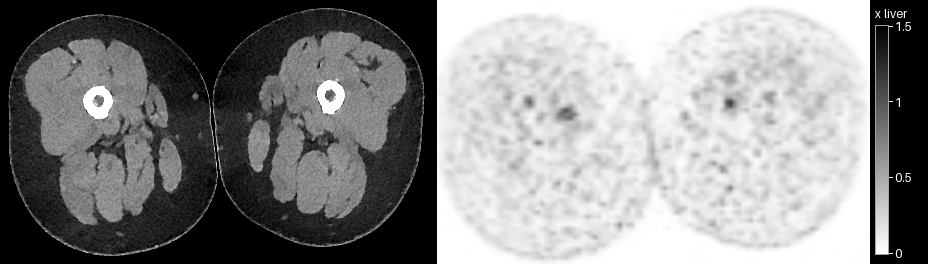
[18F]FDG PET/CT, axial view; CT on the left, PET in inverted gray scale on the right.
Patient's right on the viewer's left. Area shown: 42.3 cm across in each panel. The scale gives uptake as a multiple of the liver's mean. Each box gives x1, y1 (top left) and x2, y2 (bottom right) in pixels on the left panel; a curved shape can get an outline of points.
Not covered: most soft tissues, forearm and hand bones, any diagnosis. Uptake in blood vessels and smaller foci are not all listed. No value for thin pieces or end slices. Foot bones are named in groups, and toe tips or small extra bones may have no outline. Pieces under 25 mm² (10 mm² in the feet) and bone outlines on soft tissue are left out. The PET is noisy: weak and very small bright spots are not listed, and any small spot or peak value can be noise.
The slice passes through the thighs.
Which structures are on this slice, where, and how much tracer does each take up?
| Structure | Location | Uptake |
|---|---|---|
| left femur | x1=317 y1=78 x2=345 y2=112 | mean uptake 0.3 times the liver's |
| right femur | x1=83 y1=84 x2=113 y2=117 | mean uptake 0.3 times the liver's |